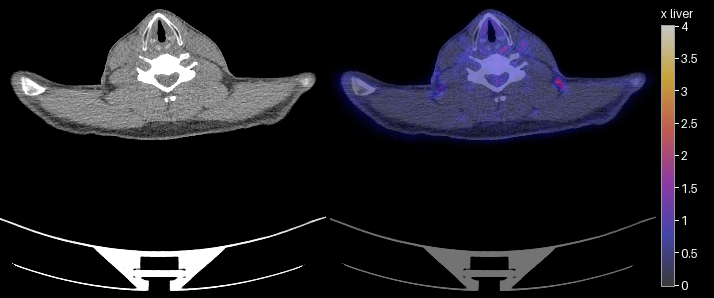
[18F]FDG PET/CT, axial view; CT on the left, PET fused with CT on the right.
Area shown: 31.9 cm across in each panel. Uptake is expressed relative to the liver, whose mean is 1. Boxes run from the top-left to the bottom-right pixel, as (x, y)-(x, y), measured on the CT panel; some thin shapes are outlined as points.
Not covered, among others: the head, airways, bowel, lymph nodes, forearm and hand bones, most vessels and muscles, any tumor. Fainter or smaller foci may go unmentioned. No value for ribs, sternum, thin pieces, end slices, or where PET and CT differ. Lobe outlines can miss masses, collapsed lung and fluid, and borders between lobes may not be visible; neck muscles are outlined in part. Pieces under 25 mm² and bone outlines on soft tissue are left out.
Level of the middle cervical spine.
Right clavicle: (22, 79)-(44, 93). Cervical vertebra, (137, 54)-(195, 90), mean uptake 0.8 times the liver's.